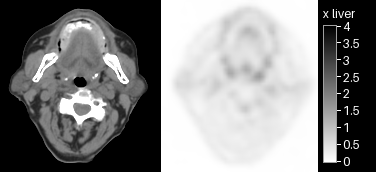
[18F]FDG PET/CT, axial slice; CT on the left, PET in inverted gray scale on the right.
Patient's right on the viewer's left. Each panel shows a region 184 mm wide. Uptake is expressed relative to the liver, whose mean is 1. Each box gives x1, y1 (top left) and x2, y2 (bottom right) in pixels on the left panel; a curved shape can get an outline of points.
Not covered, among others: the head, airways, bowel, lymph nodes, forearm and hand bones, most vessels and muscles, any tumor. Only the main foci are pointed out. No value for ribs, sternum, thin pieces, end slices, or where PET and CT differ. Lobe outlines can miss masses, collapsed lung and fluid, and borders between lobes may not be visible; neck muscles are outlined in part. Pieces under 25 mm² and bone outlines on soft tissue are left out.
Level of the upper cervical spine.
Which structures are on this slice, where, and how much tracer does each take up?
Cervical vertebrae (parts of two levels): x1=79 y1=88 x2=88 y2=93 and x1=60 y1=92 x2=105 y2=124
Focal uptake at the level of the upper neck, left of the midline, in front of the spine, at x1=94 y1=73 x2=100 y2=78: peak uptake 1.5 times the liver's mean.